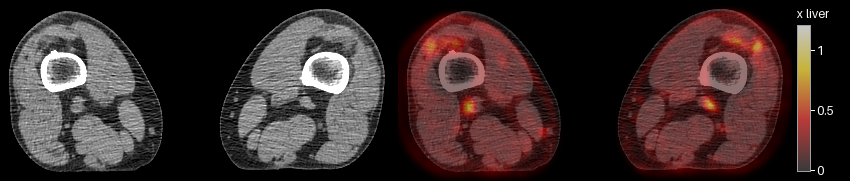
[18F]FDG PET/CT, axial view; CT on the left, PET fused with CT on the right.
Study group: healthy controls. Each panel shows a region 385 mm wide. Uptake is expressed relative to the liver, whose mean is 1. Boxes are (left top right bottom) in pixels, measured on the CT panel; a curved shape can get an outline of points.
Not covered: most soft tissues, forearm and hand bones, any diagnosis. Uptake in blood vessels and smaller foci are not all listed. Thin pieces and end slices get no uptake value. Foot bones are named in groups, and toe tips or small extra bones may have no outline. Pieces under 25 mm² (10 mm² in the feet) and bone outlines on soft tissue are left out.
The slice passes through the thighs.
Anatomy and uptake:
- Left femur: (300 52 349 93); mean uptake 0.1 times the liver's
- Right femur: (41 50 86 92); mean uptake 0.1 times the liver's